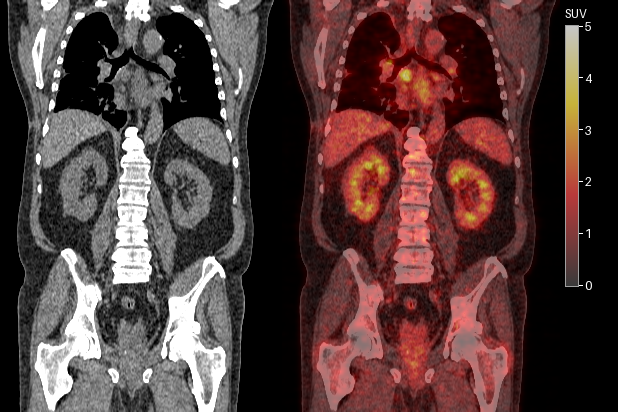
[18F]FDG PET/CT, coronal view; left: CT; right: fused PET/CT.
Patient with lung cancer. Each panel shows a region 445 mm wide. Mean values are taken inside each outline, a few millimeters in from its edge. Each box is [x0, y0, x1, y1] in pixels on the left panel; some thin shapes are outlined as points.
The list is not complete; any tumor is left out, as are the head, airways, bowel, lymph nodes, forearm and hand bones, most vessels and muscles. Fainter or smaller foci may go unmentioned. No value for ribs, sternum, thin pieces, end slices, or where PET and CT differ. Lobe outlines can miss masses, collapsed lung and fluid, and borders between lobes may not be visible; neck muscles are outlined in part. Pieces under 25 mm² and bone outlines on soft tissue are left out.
The plane lies in the back part of the trunk.
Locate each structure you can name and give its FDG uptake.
Anatomy and uptake:
- Left kidney: [163, 159, 211, 227]; SUVmean 2.2
- Right kidney: [59, 150, 106, 220]; SUVmean 2.4
- Liver: [41, 110, 104, 166]; SUVmean 1.8
- Left lower lobe: [163, 77, 222, 130]; SUVmean 0.5
- Right lower lobe: [54, 84, 125, 128]; SUVmean 0.6
- Right middle lobe: [59, 73, 96, 89]; SUVmean 0.6
- Left upper lobe: [156, 13, 213, 80]; SUVmean 0.5
- Right upper lobe: [63, 13, 117, 76]; SUVmean 0.6
- Spleen: [174, 118, 229, 164]; SUVmean 1.6
- Aorta: [144, 99, 162, 141] and [143, 30, 162, 55]; SUVmean 1.4
- Pulmonary artery: [158, 56, 174, 72] and [102, 71, 107, 76]; SUVmean 1.4
- Left gluteus medius: [205, 273, 226, 340]; SUVmean 0.8
- Right gluteus medius: [34, 257, 68, 344]; SUVmean 0.7
- Left gluteus minimus: [194, 292, 211, 342]; SUVmean 0.8
- Right gluteus minimus: outline 71,296 75,298 75,306 70,321 61,334 47,342 59,330 69,308
- Left psoas: [149, 184, 172, 265]; SUVmean 0.8
- Left iliopsoas: [172, 266, 199, 295]; SUVmean 0.6
- Right psoas: [92, 184, 117, 256]; SUVmean 0.8
- Right iliopsoas: [78, 258, 89, 278]
- Left ilium and acetabulum: outline 205,257 213,257 216,260 223,270 223,276 215,272 207,279 195,298 192,321 198,324 197,334 195,336 190,334 177,336 167,345 167,349 169,350 170,348 169,351 173,354 174,359 169,359 168,357 163,359 163,341 165,340 170,315 168,298 169,296 180,296 196,284 201,274; SUVmean 1.2
- Left inferior pubic (ischiopubic) ramus: [143, 369, 151, 381]
- Right ilium and acetabulum: outline 67,247 72,249 76,257 75,267 81,280 84,281 85,285 93,285 96,288 94,293 97,301 92,311 92,319 100,348 98,359 85,357 85,350 87,349 85,339 79,334 68,334 66,330 69,322 73,319 78,302 78,292 73,275 69,271 67,260 61,254 61,251; SUVmean 1.1
- Right inferior pubic (ischiopubic) ramus and ischium: [108, 369, 117, 381]
- Sacrum: [112, 268, 150, 284] and [98, 288, 101, 295]; SUVmean 1.2
- Left femur: [169, 331, 224, 411]; SUVmean 0.9
- Right femur: [35, 331, 88, 409]; SUVmean 1.0
- Left humerus: [218, 0, 239, 5]
- Left scapula: [238, 71, 241, 87] and [219, 2, 229, 8]
- Right scapula: [32, 28, 44, 87] and [41, 0, 57, 10]; SUVmean 0.9
- Vertebrae (parts of 11 levels): [129, 0, 148, 3] and [127, 4, 148, 18] and [141, 19, 147, 20] and [125, 127, 136, 132] and [122, 129, 142, 147] and [120, 144, 148, 162] and [119, 165, 150, 183] and [118, 185, 148, 205] and [118, 206, 145, 224] and [116, 227, 147, 244] and [111, 249, 150, 267]; SUVmean 1.6
- Right ribs: [95, 0, 104, 6] and [75, 13, 83, 20] and [67, 26, 71, 33] and [61, 41, 65, 48] and [57, 56, 61, 63] and [54, 69, 58, 76] and [52, 82, 56, 91] and [49, 99, 53, 111] and [43, 124, 47, 134] and [36, 154, 39, 164] and [38, 184, 40, 192]
- Left ribs: [171, 6, 182, 10] and [194, 21, 201, 25] and [205, 36, 209, 40] and [211, 49, 215, 57] and [213, 64, 217, 70] and [215, 79, 220, 83] and [218, 92, 223, 98] and [221, 109, 225, 119] and [226, 129, 230, 139] and [233, 157, 237, 166] and [233, 197, 236, 203]
Focal uptake in the chest, right of the midline, at [117, 69, 128, 80]: peak SUV 4.2 in this picture. Focal uptake in the chest, right of the midline, at [105, 60, 109, 63]: peak SUV 3.1 in this picture.